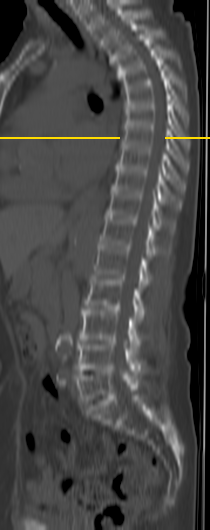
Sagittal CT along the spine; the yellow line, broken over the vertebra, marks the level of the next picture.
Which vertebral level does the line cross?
The line crosses the T8 vertebral body.
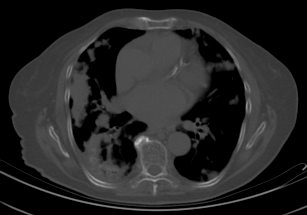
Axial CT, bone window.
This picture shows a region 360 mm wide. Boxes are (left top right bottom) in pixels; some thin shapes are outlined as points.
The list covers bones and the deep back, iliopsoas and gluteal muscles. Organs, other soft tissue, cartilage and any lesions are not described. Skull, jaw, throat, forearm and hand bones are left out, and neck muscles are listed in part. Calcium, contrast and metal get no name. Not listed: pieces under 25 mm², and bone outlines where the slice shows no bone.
On this slice:
Part of T7: (153 184 156 194)
T8: (130 139 178 187)
Left rib 4: (227 49 239 69)
Left rib 5: (244 82 249 92)
Left rib 6: (246 100 250 114)
Left rib 7: (237 124 244 150)
Left rib 8: (192 173 222 187)
Right rib 4: (79 39 94 53)
Right rib 5: (66 66 71 78)
Right rib 6: (65 88 69 103)
Right rib 7: (67 118 72 146)
Right rib 8: (84 169 119 188)
Sternum: (145 18 171 28)
Left scapula: (246 123 264 148)
Right scapula: (49 127 68 156)
Left paraspinal muscles: (158 183 182 193)
Right paraspinal muscles: (124 182 151 194)